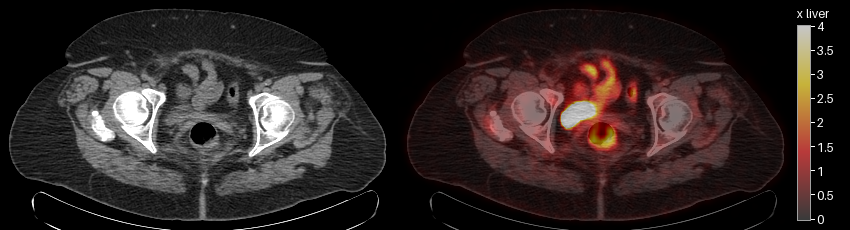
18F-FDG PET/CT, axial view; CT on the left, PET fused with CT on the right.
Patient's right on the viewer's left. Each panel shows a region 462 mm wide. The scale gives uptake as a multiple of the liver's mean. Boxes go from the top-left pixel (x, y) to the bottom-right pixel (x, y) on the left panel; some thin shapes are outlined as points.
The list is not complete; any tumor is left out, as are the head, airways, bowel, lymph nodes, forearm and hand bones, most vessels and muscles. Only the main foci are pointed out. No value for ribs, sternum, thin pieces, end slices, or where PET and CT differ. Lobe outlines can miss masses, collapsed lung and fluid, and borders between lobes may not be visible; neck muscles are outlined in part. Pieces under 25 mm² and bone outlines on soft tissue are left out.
The slice passes through the pelvis.
The urinary bladder is at (173, 108) to (187, 117). The left external iliac or femoral artery is at (264, 79) to (271, 85). Right external iliac or femoral artery: (141, 74) to (147, 79). Left external iliac or femoral vein: (255, 83) to (263, 92). The right external iliac or femoral vein is at (148, 78) to (155, 86). The left gluteus maximus is at (218, 142) to (329, 194), mean uptake 0.3 times the liver's. The right gluteus maximus is at (80, 137) to (183, 192), mean uptake 0.3 times the liver's. The left gluteus medius is at outline (322, 108) (329, 111) (329, 116) (323, 126) (318, 129) (317, 138) (312, 143) (304, 145) (304, 142) (317, 129) (316, 116). Right gluteus medius at (78, 111) to (93, 133). Left gluteus minimus at (299, 96) to (315, 130). Left iliopsoas (268, 76) to (301, 95): mean uptake 0.3 times the liver's. Right iliopsoas (111, 71) to (140, 87): mean uptake 0.4 times the liver's. The left hip bone around the acetabulum is at (249, 93) to (286, 156), mean uptake 0.5 times the liver's. Right hip bone around the acetabulum, outline (145, 89) (164, 95) (151, 126) (150, 137) (154, 152) (123, 128) (126, 124) (135, 124) (143, 119) (147, 106) (141, 92), mean uptake 0.7 times the liver's. Left femur, (261, 100) to (294, 133), mean uptake 0.2 times the liver's. The right femur is at (113, 91) to (148, 127) and (92, 112) to (112, 140), mean uptake 0.4 times the liver's.
Increased uptake in or close to the urinary bladder lies at (162, 100) to (203, 129); peak above 4 times the liver's mean, the top of the scale.
There is also increased uptake at (233, 90) to (237, 95) (peak uptake 2.3 times the liver's mean), outside the named organs. Uptake is also increased at (191, 128) to (216, 147), (199, 68) to (216, 94), (188, 65) to (198, 75) and (206, 62) to (210, 67) (brightest of these: peak uptake 3.4 times the liver's mean).